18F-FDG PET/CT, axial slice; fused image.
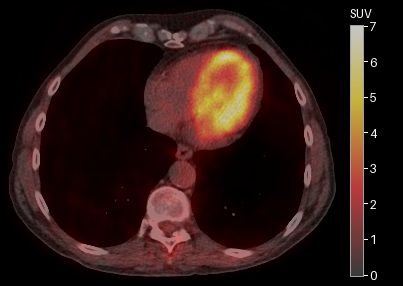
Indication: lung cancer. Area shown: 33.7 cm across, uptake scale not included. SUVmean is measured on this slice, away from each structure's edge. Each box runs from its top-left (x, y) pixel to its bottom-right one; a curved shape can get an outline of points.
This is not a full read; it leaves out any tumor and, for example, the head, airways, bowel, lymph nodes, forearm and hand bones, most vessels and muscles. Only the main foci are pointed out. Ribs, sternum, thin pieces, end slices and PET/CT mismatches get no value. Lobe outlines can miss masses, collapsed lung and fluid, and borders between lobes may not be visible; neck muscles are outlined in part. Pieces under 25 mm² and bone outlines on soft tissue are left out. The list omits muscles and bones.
The slice passes through the chest.
[{"structure": "left lower lobe", "location": "(192, 112) to (304, 247)", "uptake": "SUVmean 0.2"}, {"structure": "right lower lobe", "location": "(40, 106) to (174, 245)", "uptake": "SUVmean 0.3"}, {"structure": "right middle lobe", "location": "(48, 40) to (161, 118)", "uptake": "SUVmean 0.3"}, {"structure": "left upper lobe", "location": "(248, 46) to (299, 130)", "uptake": "SUVmean 0.5"}, {"structure": "myocardium", "location": "outline (237, 49) (250, 52) (261, 66) (261, 102) (241, 135) (227, 144) (217, 144) (212, 137) (221, 136) (233, 128) (251, 104) (255, 90) (252, 63) (244, 56) (235, 56) (225, 63) (210, 95) (197, 112) (196, 121) (191, 106) (215, 63)", "uptake": "SUVmean 2.8"}, {"structure": "left atrium", "location": "(189, 125) to (211, 142)"}, {"structure": "right atrium", "location": "(143, 79) to (188, 131)", "uptake": "SUVmean 1.1"}, {"structure": "left ventricle", "location": "(197, 57) to (254, 136)", "uptake": "SUVmean 4.5"}, {"structure": "right ventricle", "location": "(163, 48) to (230, 105)", "uptake": "SUVmean 1.8"}, {"structure": "aorta", "location": "(169, 162) to (196, 187)", "uptake": "SUVmean 1.3"}, {"structure": "inferior vena cava", "location": "(146, 114) to (161, 131)"}]